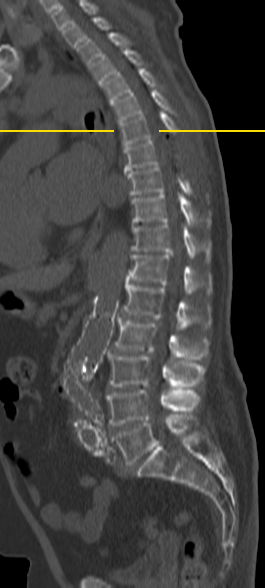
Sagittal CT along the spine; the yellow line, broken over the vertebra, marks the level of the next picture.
The slice is at T7.
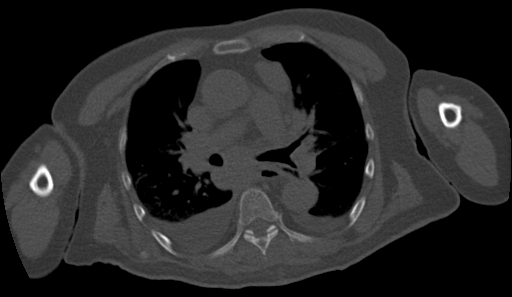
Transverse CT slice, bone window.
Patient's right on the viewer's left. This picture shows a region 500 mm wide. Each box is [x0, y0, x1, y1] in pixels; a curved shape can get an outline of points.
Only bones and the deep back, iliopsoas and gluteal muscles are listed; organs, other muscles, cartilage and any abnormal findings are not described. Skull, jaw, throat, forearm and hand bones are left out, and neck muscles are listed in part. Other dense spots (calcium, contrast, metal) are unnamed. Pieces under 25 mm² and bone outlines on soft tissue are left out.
[{"structure": "T7 vertebra", "location": "[240, 188, 276, 224] and [244, 230, 277, 254]"}, {"structure": "part of T8", "location": "[268, 225, 274, 231]"}, {"structure": "left 4th rib", "location": "[352, 82, 362, 103]"}, {"structure": "left 5th rib", "location": "[366, 124, 373, 138]"}, {"structure": "left 6th rib", "location": "[366, 159, 373, 178]"}, {"structure": "left 7th rib", "location": "[348, 198, 364, 227]"}, {"structure": "left 8th rib", "location": "[277, 215, 310, 241]"}, {"structure": "right 3rd rib", "location": "[147, 55, 176, 77]"}, {"structure": "right 4th rib", "location": "[120, 127, 125, 152]"}, {"structure": "right 5th rib", "location": "[123, 173, 130, 189]"}, {"structure": "right 6th rib", "location": "[134, 204, 145, 220]"}, {"structure": "right 7th rib", "location": "[152, 230, 176, 255]"}, {"structure": "right 8th rib", "location": "[213, 227, 241, 255]"}, {"structure": "sternum", "location": "[214, 39, 248, 53]"}, {"structure": "left humerus", "location": "[438, 101, 461, 128]"}, {"structure": "right humerus", "location": "[30, 163, 53, 196]"}, {"structure": "left deep back muscles", "location": "[269, 238, 307, 261]"}, {"structure": "right deep back muscles", "location": "[223, 242, 259, 264]"}]